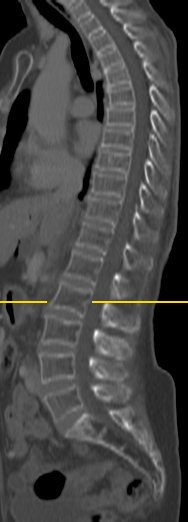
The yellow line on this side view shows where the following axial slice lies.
The line runs through the body of L2.
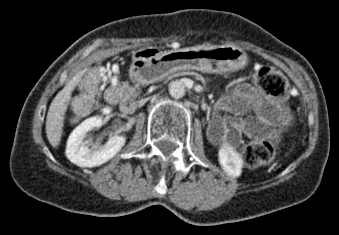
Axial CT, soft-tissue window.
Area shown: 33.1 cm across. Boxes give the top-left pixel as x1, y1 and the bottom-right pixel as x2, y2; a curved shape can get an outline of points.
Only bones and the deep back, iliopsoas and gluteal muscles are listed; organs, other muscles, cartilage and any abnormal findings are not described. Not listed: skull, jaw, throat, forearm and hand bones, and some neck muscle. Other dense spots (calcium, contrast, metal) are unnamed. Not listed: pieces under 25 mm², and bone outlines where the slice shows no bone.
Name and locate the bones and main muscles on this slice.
On this slice:
- Part of L1: x1=155 y1=174 x2=165 y2=193 and x1=172 y1=160 x2=179 y2=168
- L2 vertebra: outline 168,100 179,103 188,112 188,147 204,163 194,162 188,172 182,170 182,162 174,155 180,145 170,139 158,139 153,143 162,155 154,153 147,159 122,156 136,151 148,141 152,109
- Left 11th rib: x1=283 y1=165 x2=291 y2=173
- Right 10th rib: x1=38 y1=108 x2=42 y2=116
- Right 11th rib: x1=45 y1=148 x2=54 y2=161
- Left deep back muscles: x1=171 y1=168 x2=230 y2=207
- Right deep back muscles: x1=94 y1=162 x2=154 y2=199
- Left psoas: x1=195 y1=122 x2=201 y2=151
- Right psoas: x1=132 y1=119 x2=142 y2=145